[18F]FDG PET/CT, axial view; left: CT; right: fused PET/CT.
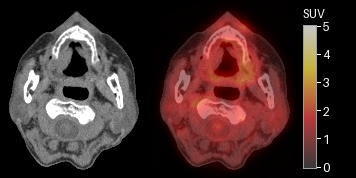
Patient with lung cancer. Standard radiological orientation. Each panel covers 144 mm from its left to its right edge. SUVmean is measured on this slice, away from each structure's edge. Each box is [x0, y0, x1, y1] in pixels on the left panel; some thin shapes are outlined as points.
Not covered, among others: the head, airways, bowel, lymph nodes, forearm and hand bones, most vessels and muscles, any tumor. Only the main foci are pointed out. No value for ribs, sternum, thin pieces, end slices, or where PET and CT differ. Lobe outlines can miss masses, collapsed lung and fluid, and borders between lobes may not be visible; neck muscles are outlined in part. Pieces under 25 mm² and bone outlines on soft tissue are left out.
Level of the upper cervical spine.
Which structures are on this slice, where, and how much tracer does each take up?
Structures:
- Cervical vertebra: [46, 99, 91, 122]; SUVmean 1.5